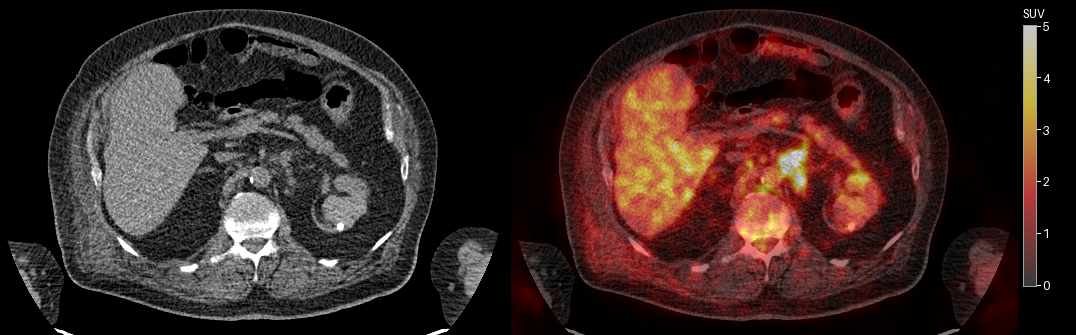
18F-FDG PET/CT, axial view; left: CT; right: fused PET/CT.
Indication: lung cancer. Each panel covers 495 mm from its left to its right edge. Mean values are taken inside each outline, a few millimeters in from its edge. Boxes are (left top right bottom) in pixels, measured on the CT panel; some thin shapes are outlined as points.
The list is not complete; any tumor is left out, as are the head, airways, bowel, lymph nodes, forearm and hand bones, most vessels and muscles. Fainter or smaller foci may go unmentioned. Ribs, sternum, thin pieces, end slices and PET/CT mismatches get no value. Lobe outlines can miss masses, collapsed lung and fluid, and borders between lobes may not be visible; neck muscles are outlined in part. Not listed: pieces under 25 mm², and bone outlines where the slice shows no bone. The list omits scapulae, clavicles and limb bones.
The slice passes through the abdomen.
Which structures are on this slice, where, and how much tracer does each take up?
| Structure | Location | Uptake |
|---|---|---|
| right adrenal | (199 166 213 171) | - |
| left kidney | (316 174 369 231) | - |
| liver | (103 63 207 234) | mean SUV 2.6 |
| pancreas | outline 260,111 276,112 284,120 290,115 298,115 305,126 315,126 325,139 333,143 335,151 346,157 347,167 337,165 327,154 308,147 304,137 284,125 283,121 259,124 251,119 233,127 240,117 | mean SUV 1.8, below the liver |
| stomach with its contents | (322 82 352 122) | mean SUV 1.0, well below the liver |
| aorta | (250 166 270 187) | mean SUV 2.5, similar to the liver |
| IVC | (214 152 235 162) | - |
| portal or splenic vein | outline 251,120 262,128 284,131 296,139 263,131 232,138 213,136 206,141 177,138 177,132 185,129 224,131 | - |
| left paraspinal muscles | (262 252 327 296) | mean SUV 0.6 |
| right paraspinal muscles | (179 262 250 298) | mean SUV 0.6 |
| left psoas muscle | (282 222 287 236) | - |
| right psoas muscle | (217 228 226 242) | - |
| vertebrae (parts of two levels) | (235 193 251 198) and outline 272,216 277,217 277,226 268,238 249,236 237,244 248,253 257,254 270,242 276,252 261,255 256,266 248,256 243,258 231,253 212,261 212,257 221,256 234,247 235,240 226,230 226,222 260,224 | mean SUV 2.9 |
| right ribs | (91 169 99 184) and (117 237 136 255) and (180 265 196 270) | - |
| left ribs | (387 129 392 138) and (401 155 409 179) and (373 231 390 248) and (320 260 336 265) | - |
Further areas of uptake in the abdomen or pelvis: (268 150 294 187); peak above the display maximum of SUV 5.